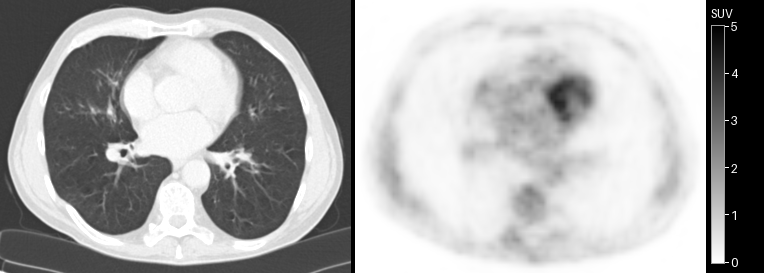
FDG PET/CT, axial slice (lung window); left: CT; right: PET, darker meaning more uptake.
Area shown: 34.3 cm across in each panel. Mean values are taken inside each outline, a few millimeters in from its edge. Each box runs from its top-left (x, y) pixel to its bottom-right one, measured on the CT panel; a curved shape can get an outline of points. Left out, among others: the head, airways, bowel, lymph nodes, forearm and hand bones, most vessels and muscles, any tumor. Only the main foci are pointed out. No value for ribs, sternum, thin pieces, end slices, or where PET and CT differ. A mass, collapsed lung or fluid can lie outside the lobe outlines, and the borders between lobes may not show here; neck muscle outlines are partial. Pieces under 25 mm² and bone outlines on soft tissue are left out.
Chest.
Left lower lobe, (201, 122) to (306, 238), SUVmean 0.2. The right lower lobe is at (46, 130) to (171, 235), SUVmean 0.3. Right middle lobe, (43, 36) to (165, 141), SUVmean 0.3. Left upper lobe (210, 31) to (305, 146): SUVmean 0.3. The myocardium is at (195, 74) to (237, 116), SUVmean 3.2. Left atrium (143, 110) to (211, 156): SUVmean 1.5. Right atrium, (121, 67) to (154, 118), SUVmean 1.3. Left ventricle at (193, 90) to (197, 101). The right ventricle is at (163, 42) to (222, 81), SUVmean 1.2. Aorta, (155, 76) to (189, 109) and (183, 161) to (209, 187), SUVmean 1.5. The left deep back muscles are at (183, 238) to (223, 255), SUVmean 0.9. The right deep back muscles are at (140, 238) to (174, 255), SUVmean 1.3. Sternum at (146, 22) to (192, 35). The vertebrae (parts of two levels) are at (147, 184) to (212, 246) and (176, 245) to (180, 257), SUVmean 1.7. Right ribs: (69, 40) to (78, 50) and (39, 85) to (49, 106) and (38, 133) to (43, 155) and (46, 176) to (54, 200) and outline (67, 205) (77, 213) (84, 224) (106, 238) (117, 239) (122, 243) (106, 244) (93, 240) (73, 220) and (149, 223) to (156, 232). Left ribs: (261, 42) to (285, 63) and (300, 91) to (308, 113) and (306, 139) to (311, 161) and (293, 185) to (305, 210) and (233, 241) to (263, 249).